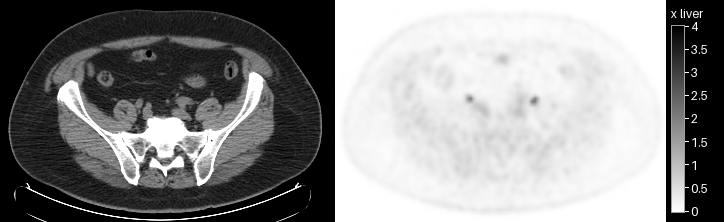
FDG PET/CT, transverse slice; CT on the left, PET in inverted gray scale on the right.
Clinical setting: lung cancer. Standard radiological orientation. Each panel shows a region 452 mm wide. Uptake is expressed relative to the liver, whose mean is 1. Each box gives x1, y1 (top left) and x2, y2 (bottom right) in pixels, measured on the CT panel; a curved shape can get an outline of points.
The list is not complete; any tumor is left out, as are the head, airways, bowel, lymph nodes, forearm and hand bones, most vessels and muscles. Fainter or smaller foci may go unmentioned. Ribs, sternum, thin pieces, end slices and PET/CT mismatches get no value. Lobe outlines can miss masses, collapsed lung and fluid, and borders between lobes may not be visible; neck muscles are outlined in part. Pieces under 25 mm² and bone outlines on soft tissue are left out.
Pelvis.
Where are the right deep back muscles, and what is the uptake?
At x1=141 y1=167 x2=161 y2=186; mean uptake 0.4 times the liver's.
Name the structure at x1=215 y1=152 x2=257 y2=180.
Left gluteus maximus, mean uptake 0.3 times the liver's.
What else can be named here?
Left iliac vein: x1=172 y1=108 x2=189 y2=119
Left ilium: outline 251,73 256,73 263,80 258,100 251,111 221,142 209,177 203,183 198,184 194,166 208,141 208,133 210,130 223,129 239,114 247,98; mean uptake 0.5 times the liver's
Right iliac vein: x1=142 y1=107 x2=150 y2=118
Sacrum: x1=122 y1=118 x2=206 y2=161 and outline 178,157 181,158 182,165 170,167 166,170 165,175 160,168 150,165 151,161 154,159 161,166 166,167; mean uptake 0.5 times the liver's
Left iliac artery: x1=177 y1=96 x2=192 y2=105
Left deep back muscles: x1=170 y1=169 x2=192 y2=187; mean uptake 0.3 times the liver's
Right gluteus maximus: x1=75 y1=156 x2=120 y2=185; mean uptake 0.3 times the liver's
Right gluteus medius: x1=58 y1=109 x2=117 y2=165; mean uptake 0.4 times the liver's
Left gluteus medius: x1=217 y1=93 x2=271 y2=161; mean uptake 0.3 times the liver's
Left iliopsoas: x1=196 y1=83 x2=247 y2=128; mean uptake 0.3 times the liver's
Right ilium: outline 70,81 76,83 80,100 89,117 102,129 113,134 121,134 123,144 138,166 136,184 125,178 119,159 110,144 62,100 58,100 60,88; mean uptake 0.5 times the liver's
Right iliopsoas: x1=84 y1=101 x2=135 y2=131; mean uptake 0.3 times the liver's
Right iliac artery: x1=136 y1=99 x2=142 y2=107